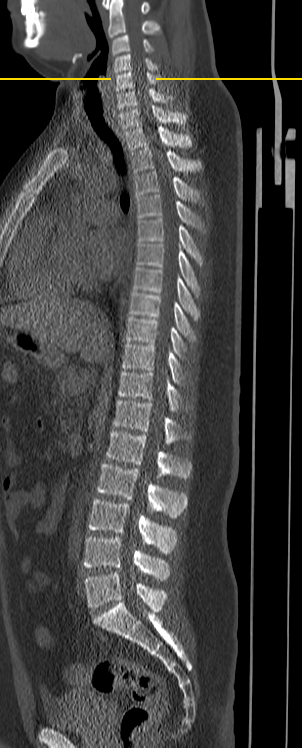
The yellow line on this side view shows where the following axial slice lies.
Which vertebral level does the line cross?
The line crosses the C5 vertebral body.
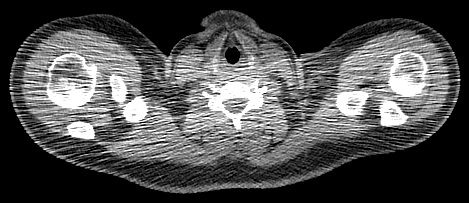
Transverse CT slice, soft-tissue window.
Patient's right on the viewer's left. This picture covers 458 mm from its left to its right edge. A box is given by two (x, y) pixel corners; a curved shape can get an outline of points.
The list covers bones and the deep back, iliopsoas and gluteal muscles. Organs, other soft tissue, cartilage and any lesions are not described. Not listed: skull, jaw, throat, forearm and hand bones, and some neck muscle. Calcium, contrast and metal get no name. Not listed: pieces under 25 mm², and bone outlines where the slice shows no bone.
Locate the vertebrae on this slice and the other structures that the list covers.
C5 vertebra: outline (254, 81) (257, 81) (258, 89) (267, 89) (262, 93) (261, 105) (248, 109) (239, 118) (239, 128) (224, 111) (209, 108) (209, 98) (203, 94) (216, 97) (220, 92) (214, 91) (212, 86) (217, 89) (229, 83) (250, 86). Left clavicle: (334, 91)-(371, 114). Right clavicle at (118, 97)-(147, 121). Left humerus at (388, 51)-(427, 96). The right humerus is at (47, 53)-(96, 108). Left scapula at (375, 90)-(405, 125). The right scapula is at (110, 75)-(126, 108) and (67, 121)-(93, 138).